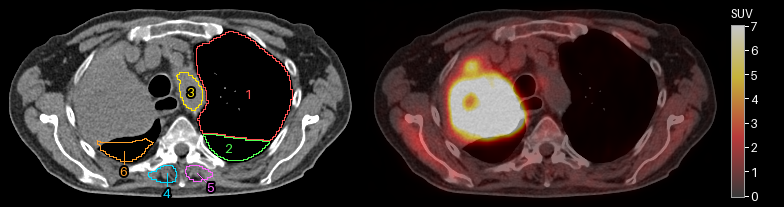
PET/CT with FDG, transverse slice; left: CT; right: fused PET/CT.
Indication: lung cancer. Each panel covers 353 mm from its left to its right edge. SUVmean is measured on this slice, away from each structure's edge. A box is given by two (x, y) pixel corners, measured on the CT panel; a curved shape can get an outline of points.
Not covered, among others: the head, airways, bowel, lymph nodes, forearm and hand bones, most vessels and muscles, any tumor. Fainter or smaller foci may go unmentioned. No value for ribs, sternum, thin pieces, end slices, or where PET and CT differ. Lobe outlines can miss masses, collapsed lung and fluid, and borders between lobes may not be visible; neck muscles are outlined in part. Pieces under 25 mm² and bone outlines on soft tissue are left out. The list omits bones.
The slice passes through the chest.
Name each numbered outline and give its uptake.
1: left upper lobe, SUVmean 0.2
2: left lower lobe, SUVmean 0.2
3: aorta
4: right deep back muscles, SUVmean 0.7
5: left deep back muscles, SUVmean 0.7
6: right upper lobe
An area of increased uptake lies in the chest, right of the midline, next to the right upper lobe, covering (82, 57)-(162, 142); peak above SUV 7, the top of the scale.